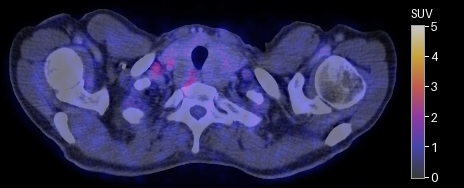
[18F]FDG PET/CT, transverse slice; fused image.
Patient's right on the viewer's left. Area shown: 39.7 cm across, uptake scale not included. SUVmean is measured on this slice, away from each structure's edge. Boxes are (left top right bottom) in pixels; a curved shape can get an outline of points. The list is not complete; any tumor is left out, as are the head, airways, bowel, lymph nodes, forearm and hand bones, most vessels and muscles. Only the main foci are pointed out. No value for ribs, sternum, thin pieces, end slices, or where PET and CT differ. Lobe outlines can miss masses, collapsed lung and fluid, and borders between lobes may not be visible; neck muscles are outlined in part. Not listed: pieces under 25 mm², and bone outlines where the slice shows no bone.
Lower neck and top of the chest.
Left lobe of the thyroid, (201 38 226 66), mean SUV 1.0. Right lobe of the thyroid (177 38 200 71): mean SUV 0.9. The left paraspinal muscles are at (203 125 235 149), mean SUV 0.5. Right paraspinal muscles, (160 124 190 149), mean SUV 0.8. Left clavicle (255 68 279 98): mean SUV 0.4. Right clavicle: (131 53 154 76). The left humerus is at (315 56 365 109), mean SUV 0.4. Right humerus, (45 47 83 90), mean SUV 0.3. Left scapula (289 75 332 114) and (326 123 351 145): mean SUV 0.7. Right scapula, (55 83 108 113) and (54 112 73 142), mean SUV 0.6. The vertebrae (parts of two levels) are at (183 82 215 98) and outline 184,99 211,101 231,120 229,123 208,123 198,136 197,151 193,150 192,128 182,120 166,117 177,111, mean SUV 0.9. The right ribs are at (136 79 149 89) and (165 91 181 106) and (123 109 142 121). Left ribs at (246 92 261 103) and outline 217,96 249,112 259,120 253,124 246,124 233,119 217,101.